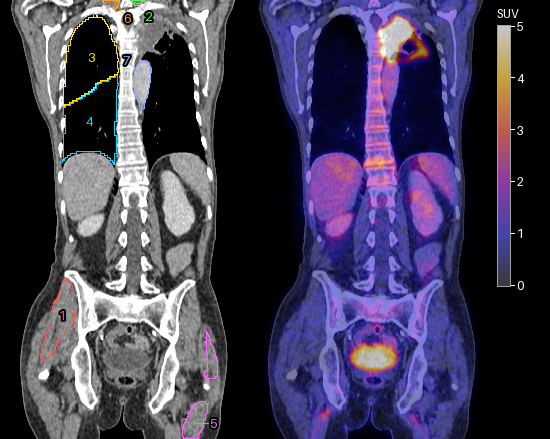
FDG PET/CT, coronal view; CT on the left, PET fused with CT on the right.
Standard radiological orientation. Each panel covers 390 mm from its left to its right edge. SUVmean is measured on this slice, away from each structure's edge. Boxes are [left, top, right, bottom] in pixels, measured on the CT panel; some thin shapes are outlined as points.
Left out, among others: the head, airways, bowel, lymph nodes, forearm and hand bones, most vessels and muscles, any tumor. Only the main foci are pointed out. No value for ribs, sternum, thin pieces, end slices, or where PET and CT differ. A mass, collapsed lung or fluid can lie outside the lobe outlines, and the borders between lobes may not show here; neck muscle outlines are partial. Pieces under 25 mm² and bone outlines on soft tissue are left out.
The plane lies in the back part of the trunk.
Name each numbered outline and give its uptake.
1: right gluteus medius, mean SUV 0.8
2: left paraspinal muscles
3: upper lobe of the right lung, mean SUV 0.3, well below the liver
4: lower lobe of the right lung, mean SUV 0.5, well below the liver
5: left gluteus maximus, mean SUV 0.7
6: right paraspinal muscles, mean SUV 0.9
7: aorta, mean SUV 1.9, similar to the liver
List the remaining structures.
Bladder: [105, 351, 144, 367]; peak above the display maximum of SUV 5
Left kidney: [160, 169, 194, 235]; mean SUV 1.9, similar to the liver
Right kidney: [77, 214, 103, 235]; mean SUV 2.1, similar to the liver
Liver: [63, 152, 114, 220]; mean SUV 1.9
Lower lobe of the left lung: [143, 79, 203, 168]; mean SUV 0.5, well below the liver
Upper lobe of the left lung: [150, 34, 192, 98] and [154, 41, 167, 52]; mean SUV 0.5, well below the liver
Spleen: [170, 152, 209, 203]; mean SUV 1.9, similar to the liver
Right gluteus maximus: [30, 379, 59, 430] and [30, 317, 50, 370]; mean SUV 0.7
Left gluteus medius: [180, 289, 206, 370]; mean SUV 0.8
Left psoas muscle: [150, 197, 161, 269]
Right psoas muscle: [106, 199, 118, 258]; mean SUV 1.1
Left iliac bone and ischium: outline 185,280 193,280 194,282 182,296 177,311 177,339 173,343 173,350 175,351 178,367 173,379 172,397 165,400 159,410 152,414 148,403 157,393 161,366 165,353 170,346 170,341 161,335 168,307 168,298 171,291 175,291; mean SUV 1.1
Right pelvic bone: [63, 270, 97, 408]; mean SUV 1.0
Sacrum: [91, 291, 167, 333]; mean SUV 1.3
Right clavicle: [51, 0, 71, 5]
Left femur: [204, 383, 208, 389]
Right femur: [39, 370, 47, 380]
Left scapula: outline 204,8 207,9 207,14 206,15 206,18 204,21 204,27 205,28 205,35 206,36 206,44 207,45 207,50 206,51 206,59 207,60 207,65 208,66 208,78 207,79 207,82 206,83 206,95 205,95 205,94 203,93 203,88 204,87 204,84 206,83 206,79 207,78 207,68 206,67 206,43 205,42 205,38 204,37 203,26 202,24 200,22 199,22 199,21 197,20 196,18 192,18 192,17 190,16 189,14 189,11 201,11 202,9 and [184, 2, 186, 7]; mean SUV 1.4
Right scapula: outline 43,24 49,24 50,26 59,24 59,29 54,31 47,39 48,87 50,98 55,105 53,112 51,112 48,93 46,38 43,33 and [22, 0, 45, 12] and [62, 13, 64, 20]; mean SUV 0.8
Vertebrae (parts of 17 levels): [120, 0, 130, 7] and [129, 2, 148, 18] and [102, 6, 123, 20] and [115, 19, 137, 38] and [120, 39, 137, 53] and [120, 54, 135, 68] and [119, 69, 131, 83] and [118, 84, 133, 97] and [117, 98, 136, 112] and [117, 114, 139, 128] and [117, 129, 141, 145] and [117, 146, 144, 164] and [118, 165, 147, 185] and [120, 186, 147, 205] and [121, 210, 126, 220] and [141, 210, 145, 220] and [118, 233, 126, 245] and [142, 233, 148, 245] and [115, 255, 125, 269] and [141, 257, 151, 269] and [107, 274, 125, 290] and [141, 276, 158, 292]; mean SUV 1.7
Right ribs: [82, 8, 104, 16] and [110, 24, 115, 31] and [65, 30, 71, 38] and [61, 47, 65, 55] and [60, 62, 64, 72] and [59, 79, 64, 91] and [59, 98, 62, 110] and [61, 118, 64, 132] and [59, 144, 62, 155] and [58, 171, 61, 181] and [61, 201, 64, 211] and [70, 236, 72, 241]
Left ribs: [151, 4, 163, 8] and [178, 23, 185, 33] and [188, 43, 194, 53] and [192, 58, 197, 68] and [193, 75, 198, 85] and [194, 92, 198, 104] and [196, 113, 200, 125] and [201, 137, 205, 147] and [207, 167, 211, 179] and [208, 206, 210, 218]
Increased uptake in the chest, left of the midline, next to the upper lobe of the left lung covers [129, 15, 180, 61] (peak above the display maximum of SUV 5).